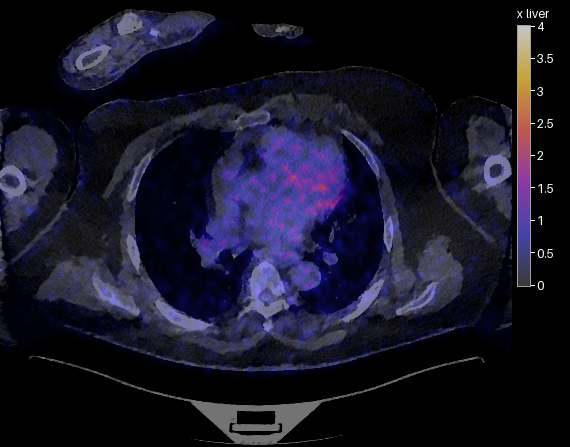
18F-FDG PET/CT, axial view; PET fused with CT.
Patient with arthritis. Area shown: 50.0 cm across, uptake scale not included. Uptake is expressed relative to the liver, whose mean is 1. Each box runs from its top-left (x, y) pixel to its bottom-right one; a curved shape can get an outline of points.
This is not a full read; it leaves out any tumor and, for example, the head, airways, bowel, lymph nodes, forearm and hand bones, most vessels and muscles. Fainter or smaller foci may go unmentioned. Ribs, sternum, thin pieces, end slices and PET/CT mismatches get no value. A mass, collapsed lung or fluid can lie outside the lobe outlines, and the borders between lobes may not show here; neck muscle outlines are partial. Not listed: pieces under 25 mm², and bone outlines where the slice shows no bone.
Chest.
Anatomy and uptake:
- Left lower lobe: (301, 254) to (370, 311); mean uptake 0.3 times the liver's
- Right lower lobe: (176, 251) to (252, 319); mean uptake 0.2 times the liver's
- Right middle lobe: (136, 131) to (232, 250); mean uptake 0.1 times the liver's
- Left upper lobe: (312, 139) to (383, 277); mean uptake 0.3 times the liver's
- Right upper lobe: (135, 206) to (200, 306) and (192, 131) to (214, 136); mean uptake 0.1 times the liver's
- Myocardium: outline (320, 136) (333, 139) (342, 150) (347, 177) (336, 205) (322, 214) (314, 214) (312, 210) (328, 198) (335, 185) (335, 163) (331, 153) (323, 148) (312, 149) (293, 177) (281, 178) (278, 172) (301, 144); mean uptake 0.9 times the liver's
- Left atrium: (244, 196) to (311, 243); mean uptake 0.8 times the liver's
- Right atrium: (211, 159) to (237, 205); mean uptake 0.5 times the liver's
- Left ventricle: (278, 149) to (334, 209); mean uptake 1.1 times the liver's
- Right ventricle: (248, 127) to (307, 172); mean uptake 0.7 times the liver's
- Aorta: (235, 174) to (269, 205) and (290, 261) to (321, 290); mean uptake 0.7 times the liver's
- Pulmonary artery: (215, 241) to (227, 248)
- Left deep back muscles: (274, 313) to (314, 337); mean uptake 0.4 times the liver's
- Right deep back muscles: (224, 315) to (260, 339); mean uptake 0.3 times the liver's
- Left humerus: (485, 154) to (511, 184); mean uptake 0.3 times the liver's
- Right humerus: (0, 165) to (25, 196); mean uptake 0.3 times the liver's
- Left scapula: outline (431, 283) (435, 283) (436, 287) (429, 302) (404, 313) (396, 311) (420, 297)
- Right scapula: outline (93, 277) (99, 277) (104, 283) (108, 283) (118, 298) (131, 301) (139, 311) (132, 313) (122, 306) (101, 299) (93, 285); mean uptake 0.5 times the liver's
- Sternum: (237, 111) to (269, 125)
- Vertebrae (parts of two levels): (250, 263) to (284, 296) and (245, 301) to (287, 317) and (264, 321) to (271, 331); mean uptake 0.6 times the liver's
- Right ribs: outline (152, 150) (150, 160) (140, 176) (136, 192) (130, 200) (127, 200) (135, 169) (141, 159) and (127, 235) to (139, 268) and outline (157, 300) (181, 315) (208, 322) (210, 325) (202, 329) (189, 329) (171, 322) (158, 308) (155, 303)
- Left ribs: outline (343, 129) (359, 139) (370, 150) (371, 157) (377, 167) (377, 174) (369, 165) (366, 156) (341, 131) and (385, 216) to (393, 251) and outline (380, 280) (382, 283) (379, 291) (367, 308) (347, 322) (343, 320) (345, 316) (357, 311) (363, 295)